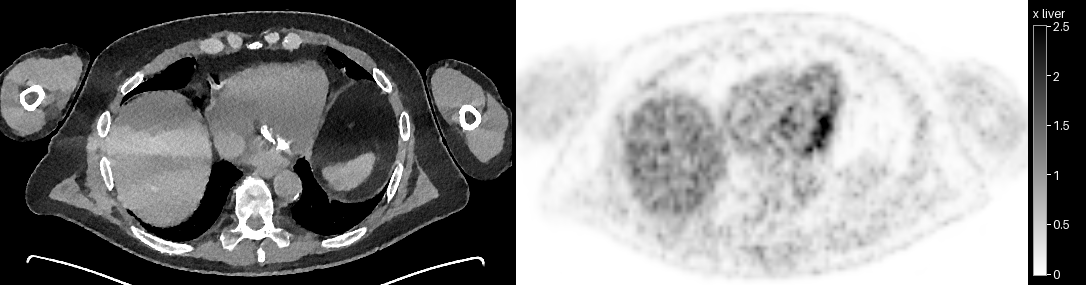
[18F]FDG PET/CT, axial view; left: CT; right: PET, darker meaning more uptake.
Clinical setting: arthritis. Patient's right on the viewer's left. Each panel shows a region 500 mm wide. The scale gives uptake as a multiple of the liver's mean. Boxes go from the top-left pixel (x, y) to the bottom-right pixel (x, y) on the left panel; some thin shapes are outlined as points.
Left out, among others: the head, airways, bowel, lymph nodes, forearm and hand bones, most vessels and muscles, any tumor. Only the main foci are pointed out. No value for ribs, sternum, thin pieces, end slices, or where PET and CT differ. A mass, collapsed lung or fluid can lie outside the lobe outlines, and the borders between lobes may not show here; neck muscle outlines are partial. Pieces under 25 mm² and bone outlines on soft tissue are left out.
Level of the lung bases and upper abdomen.
| Structure | Location | Uptake |
|---|---|---|
| liver | (106, 90) to (212, 227) | mean uptake on this slice 1.0 times the whole liver's mean |
| left lower lobe | outline (299, 159) (306, 160) (312, 178) (330, 203) (358, 205) (386, 191) (374, 210) (354, 227) (343, 233) (316, 233) (293, 218) (293, 206) (301, 198) (304, 184) (293, 168) | mean uptake 0.3 times the liver's |
| right lower lobe | outline (221, 162) (232, 163) (241, 175) (229, 188) (217, 218) (203, 233) (188, 241) (170, 241) (144, 227) (172, 229) (197, 216) (206, 198) (213, 168) | mean uptake 0.3 times the liver's |
| right middle lobe | outline (183, 57) (192, 57) (192, 62) (182, 82) (175, 86) (136, 90) (126, 95) (136, 85) (162, 73) | - |
| left upper lobe | outline (327, 47) (334, 48) (348, 59) (357, 62) (370, 76) (350, 75) (341, 63) (333, 58) (333, 54) (328, 52) | - |
| spleen | (321, 151) to (378, 191) | - |
| myocardium | outline (303, 61) (319, 64) (330, 85) (316, 136) (305, 148) (291, 153) (289, 147) (308, 130) (320, 97) (323, 88) (320, 72) (308, 66) (291, 80) (263, 131) (258, 126) (257, 117) (281, 78) | mean uptake 1.2 times the liver's |
| left atrium | (251, 140) to (280, 162) | - |
| right atrium | (204, 89) to (253, 154) | mean uptake 0.8 times the liver's |
| left ventricle | (264, 67) to (322, 148) | mean uptake 1.0 times the liver's |
| right ventricle | (224, 63) to (297, 119) | mean uptake 0.7 times the liver's |
| aorta | (273, 169) to (301, 199) | mean uptake 0.8 times the liver's |
| inferior vena cava | (218, 145) to (243, 158) | - |
| left deep back muscles | (264, 240) to (310, 260) | mean uptake 0.5 times the liver's |
| right deep back muscles | (204, 241) to (254, 262) | mean uptake 0.6 times the liver's |
| left humerus | (459, 103) to (481, 130) | mean uptake 0.2 times the liver's |
| right humerus | (20, 83) to (43, 110) | mean uptake 0.3 times the liver's |
| sternum | (249, 42) to (261, 48) | - |
| vertebrae (parts of two levels) | (233, 177) to (274, 222) and (221, 226) to (289, 248) and (259, 252) to (264, 261) | mean uptake 0.5 times the liver's |
| right ribs | (121, 74) to (142, 94) and (98, 112) to (110, 136) and (101, 158) to (113, 190) and outline (132, 226) (161, 240) (195, 247) (182, 253) (157, 250) (141, 240) (132, 230) | - |
| left ribs | (374, 69) to (391, 91) and (400, 112) to (408, 140) and (388, 164) to (402, 202) and (318, 228) to (365, 247) | - |